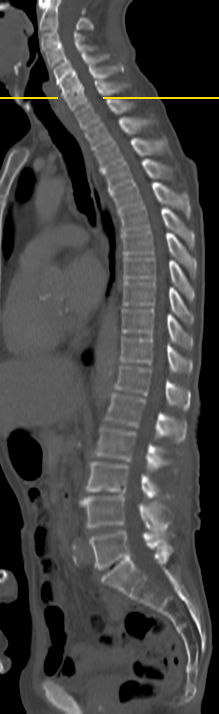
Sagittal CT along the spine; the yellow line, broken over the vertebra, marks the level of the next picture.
Level: C7.
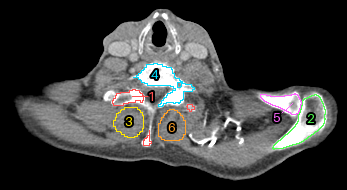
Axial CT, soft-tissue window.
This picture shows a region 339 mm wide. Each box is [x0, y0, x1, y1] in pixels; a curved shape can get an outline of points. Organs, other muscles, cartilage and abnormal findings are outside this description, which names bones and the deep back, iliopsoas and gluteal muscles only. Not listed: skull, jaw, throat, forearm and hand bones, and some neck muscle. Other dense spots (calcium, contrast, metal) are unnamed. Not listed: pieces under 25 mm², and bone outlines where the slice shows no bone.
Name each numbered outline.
1: T1 vertebra
2: left scapula
3: right deep back muscles (part)
4: C7 vertebra
5: left clavicle
6: left deep back muscles (part)
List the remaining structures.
Right 1st rib: [104, 92, 113, 99]